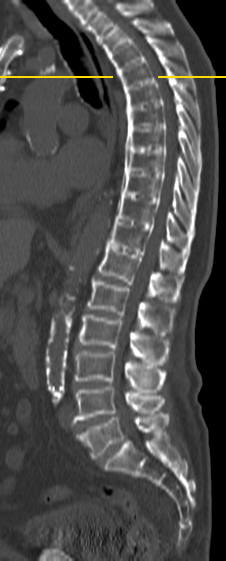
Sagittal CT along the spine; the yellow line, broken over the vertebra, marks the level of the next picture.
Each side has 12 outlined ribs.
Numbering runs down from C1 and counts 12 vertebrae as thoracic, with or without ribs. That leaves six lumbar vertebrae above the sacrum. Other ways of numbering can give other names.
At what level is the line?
Level: T5.
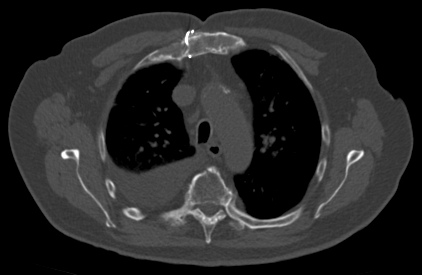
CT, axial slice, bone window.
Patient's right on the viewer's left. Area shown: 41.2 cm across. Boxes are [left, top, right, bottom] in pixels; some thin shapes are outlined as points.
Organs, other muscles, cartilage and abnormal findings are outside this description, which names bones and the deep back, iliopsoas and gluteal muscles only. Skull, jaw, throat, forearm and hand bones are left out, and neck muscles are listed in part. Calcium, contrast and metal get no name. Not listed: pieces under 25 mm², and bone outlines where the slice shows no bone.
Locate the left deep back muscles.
At [215, 224, 244, 242].
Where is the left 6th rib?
Outline 233,202 239,211 258,220 284,217 299,207 301,210 286,225 251,228 229,216 226,209.
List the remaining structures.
Right 2nd rib: [133, 50, 160, 69]
Left scapula: outline 354,149 362,150 363,156 349,167 340,188 315,217 319,205 334,192 342,181 346,168 346,156
T5 vertebra: [188, 166, 230, 205] and [190, 212, 221, 242]
Right 3rd rib: [99, 132, 104, 160]
Left 3rd rib: [273, 46, 312, 91]
Right 5th rib: [124, 207, 145, 219]
Left 5th rib: [316, 158, 326, 182]
Left 4th rib: [322, 123, 329, 145]
Right scapula: outline 72,148 79,151 78,172 84,185 106,211 113,226 106,224 103,211 82,187 76,173 75,162 61,157 63,150
Sternum: [195, 32, 233, 54]
Right 4th rib: [105, 180, 114, 197]
Right 6th rib: [160, 209, 184, 225]
Right deep back muscles: [168, 223, 201, 242]
Part of T6: [211, 211, 225, 219] and [231, 222, 242, 228] and [193, 209, 204, 216] and [176, 220, 182, 224]